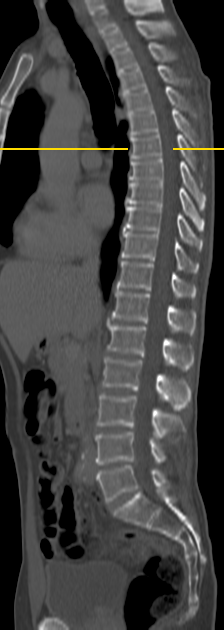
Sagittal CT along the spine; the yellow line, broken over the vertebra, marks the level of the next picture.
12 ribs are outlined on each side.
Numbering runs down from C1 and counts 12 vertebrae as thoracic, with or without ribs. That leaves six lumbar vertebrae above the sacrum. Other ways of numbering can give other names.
Level: T7.
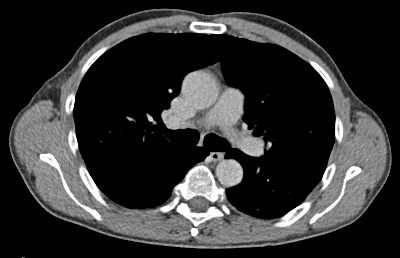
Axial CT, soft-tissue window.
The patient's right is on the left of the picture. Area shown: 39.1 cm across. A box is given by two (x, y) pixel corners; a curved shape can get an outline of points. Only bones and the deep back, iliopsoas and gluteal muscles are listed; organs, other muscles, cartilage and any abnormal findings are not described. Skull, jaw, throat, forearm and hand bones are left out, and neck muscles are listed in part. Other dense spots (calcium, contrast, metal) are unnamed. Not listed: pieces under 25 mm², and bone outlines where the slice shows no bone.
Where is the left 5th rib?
At (335, 119)-(342, 142).
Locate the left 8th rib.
At (221, 205)-(229, 212).
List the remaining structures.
T7 vertebra: (181, 166)-(217, 202) and outline (181, 204) (185, 204) (187, 206) (185, 209) (192, 213) (205, 213) (217, 209) (222, 215) (214, 215) (195, 225) (188, 217) (177, 211) (177, 207)
Left 4th rib: (311, 63)-(333, 86)
Left scapula: outline (353, 166) (358, 167) (360, 171) (346, 181) (343, 193) (338, 201) (329, 210) (311, 222) (311, 219) (316, 214) (325, 210) (337, 199) (341, 193) (346, 173)
Right scapula: outline (42, 154) (51, 154) (54, 157) (70, 192) (81, 204) (94, 210) (99, 218) (69, 195) (63, 185) (60, 173) (40, 157)
Left 7th rib: (275, 203)-(308, 226)
Right 5th rib: (66, 95)-(74, 112)
Right 7th rib: (80, 167)-(105, 205)
Right 6th rib: (69, 132)-(77, 154)
Left deep back muscles: (201, 220)-(239, 239)
Part of T6: (192, 229)-(197, 235)
Left 6th rib: (321, 166)-(334, 189)
Right deep back muscles: (154, 215)-(190, 235)
Right 4th rib: (81, 49)-(103, 72)
Right 8th rib: (160, 190)-(180, 211)
Sternum: (190, 22)-(225, 33)